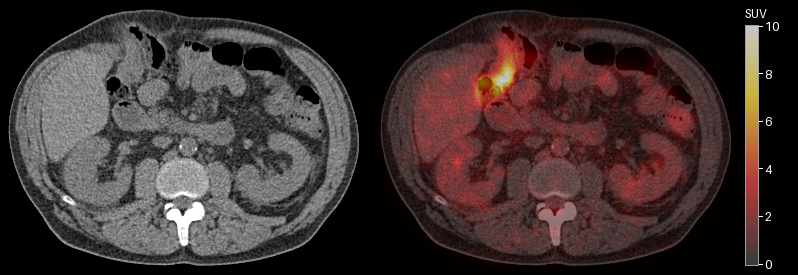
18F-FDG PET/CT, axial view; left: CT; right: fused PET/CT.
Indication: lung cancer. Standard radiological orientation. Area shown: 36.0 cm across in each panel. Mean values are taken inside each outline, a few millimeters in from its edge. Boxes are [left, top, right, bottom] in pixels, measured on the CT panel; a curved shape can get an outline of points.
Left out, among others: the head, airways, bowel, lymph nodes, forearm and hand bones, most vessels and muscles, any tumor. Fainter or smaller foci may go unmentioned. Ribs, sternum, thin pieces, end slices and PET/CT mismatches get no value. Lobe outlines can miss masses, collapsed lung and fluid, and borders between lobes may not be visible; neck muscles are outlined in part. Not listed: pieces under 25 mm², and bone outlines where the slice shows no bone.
Abdominal level.
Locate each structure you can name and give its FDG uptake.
[{"structure": "left kidney", "location": "[238, 133, 309, 201]", "uptake": "SUVmean about 1.7"}, {"structure": "right kidney", "location": "[64, 136, 131, 204]", "uptake": "SUVmean about 1.9"}, {"structure": "liver", "location": "[41, 53, 112, 161]", "uptake": "SUVmean about 1.8"}, {"structure": "pancreas", "location": "[153, 110, 174, 124]"}, {"structure": "aorta", "location": "[180, 136, 197, 155]", "uptake": "SUVmean about 1.7"}, {"structure": "inferior vena cava", "location": "[153, 136, 171, 147]"}, {"structure": "left deep back muscles", "location": "[192, 213, 265, 252]", "uptake": "SUVmean about 0.7"}, {"structure": "right deep back muscles", "location": "[104, 215, 176, 252]", "uptake": "SUVmean about 0.8"}, {"structure": "left psoas", "location": "[209, 162, 228, 201]", "uptake": "SUVmean about 0.7"}, {"structure": "right psoas", "location": "[135, 159, 157, 203]", "uptake": "SUVmean about 0.6"}, {"structure": "vertebrae (parts of two levels)", "location": "[193, 202, 203, 215] and [164, 204, 172, 209] and [167, 208, 200, 244]", "uptake": "SUVmean about 1.0"}, {"structure": "right rib", "location": "[63, 196, 72, 203]"}]
Further areas of uptake in the abdomen or pelvis: [102, 49, 146, 104]; peak over SUV 10, where the scale ends.